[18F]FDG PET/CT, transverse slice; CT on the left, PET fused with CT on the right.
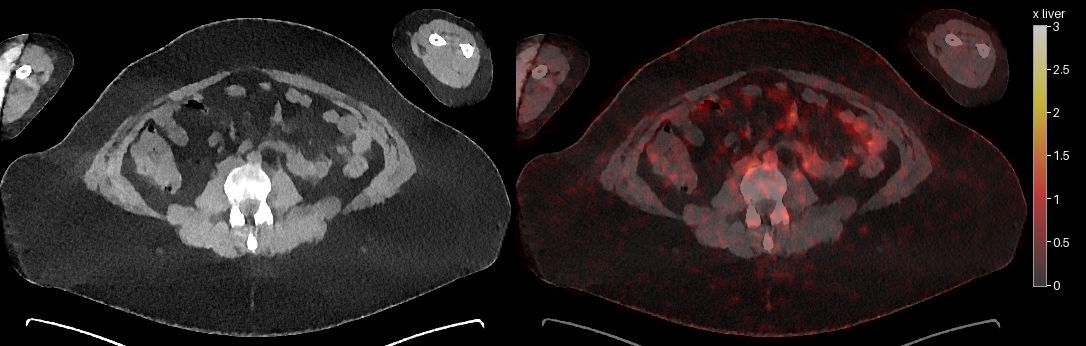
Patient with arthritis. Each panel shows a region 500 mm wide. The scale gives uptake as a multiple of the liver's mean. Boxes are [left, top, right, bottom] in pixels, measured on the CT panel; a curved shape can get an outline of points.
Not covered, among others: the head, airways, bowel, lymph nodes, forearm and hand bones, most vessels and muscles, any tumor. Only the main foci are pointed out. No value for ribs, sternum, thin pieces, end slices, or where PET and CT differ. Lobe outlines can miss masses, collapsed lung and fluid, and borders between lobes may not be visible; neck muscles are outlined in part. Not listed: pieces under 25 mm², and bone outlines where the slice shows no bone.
Abdomen.
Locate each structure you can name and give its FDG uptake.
| Structure | Location | Uptake |
|---|---|---|
| aorta | [250, 153, 257, 159] | - |
| IVC | [224, 159, 240, 165] | - |
| left paraspinal muscles | [260, 215, 322, 253] | about 0.1 x liver |
| right paraspinal muscles | [183, 223, 245, 256] | about 0.2 x liver |
| left psoas muscle | [269, 170, 299, 206] | about 0.3 x liver |
| right psoas muscle | [198, 177, 223, 213] | about 0.3 x liver |
| vertebrae (parts of two levels) | [224, 165, 272, 227] and [255, 211, 263, 224] and [235, 214, 243, 224] and [247, 235, 255, 248] | about 0.4 x liver |